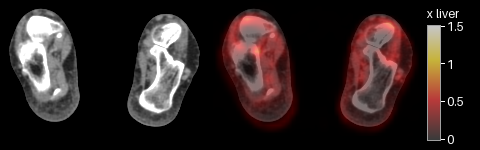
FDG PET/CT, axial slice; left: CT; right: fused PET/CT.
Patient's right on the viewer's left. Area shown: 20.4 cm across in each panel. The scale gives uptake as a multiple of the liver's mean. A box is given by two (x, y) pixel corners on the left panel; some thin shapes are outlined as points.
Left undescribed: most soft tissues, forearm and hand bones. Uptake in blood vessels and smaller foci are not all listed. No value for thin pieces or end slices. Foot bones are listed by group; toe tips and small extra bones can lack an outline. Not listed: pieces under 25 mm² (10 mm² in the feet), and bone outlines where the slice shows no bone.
Ankle or foot level.
On this slice:
- Left tarsal bones: (140, 23)-(184, 112); mean uptake 0.1 times the liver's
- Right tarsal bones: (19, 16)-(60, 92) and (52, 89)-(59, 97); mean uptake 0.2 times the liver's